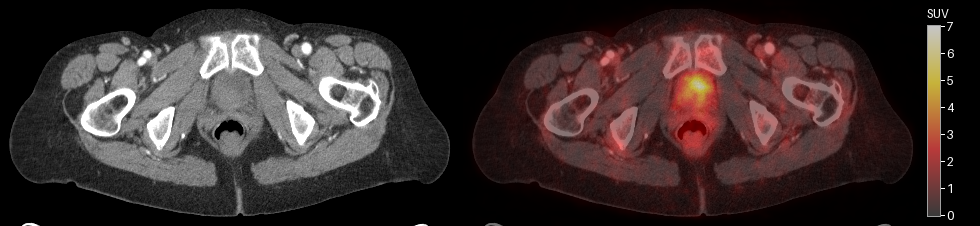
FDG PET/CT, axial view; left: CT; right: fused PET/CT.
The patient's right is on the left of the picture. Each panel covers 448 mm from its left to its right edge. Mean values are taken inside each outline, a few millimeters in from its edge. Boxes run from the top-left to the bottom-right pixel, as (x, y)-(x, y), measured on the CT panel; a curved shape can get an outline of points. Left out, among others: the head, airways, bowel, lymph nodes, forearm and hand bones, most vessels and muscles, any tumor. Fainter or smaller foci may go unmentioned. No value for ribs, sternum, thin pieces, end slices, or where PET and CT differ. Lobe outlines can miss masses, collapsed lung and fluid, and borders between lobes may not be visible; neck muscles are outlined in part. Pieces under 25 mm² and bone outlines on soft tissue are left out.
Pelvic level.
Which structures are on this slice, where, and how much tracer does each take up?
| Structure | Location | Uptake |
|---|---|---|
| urinary bladder | (212, 71)-(252, 108) | peak SUV 6.7 in this picture |
| left femoral artery | (301, 43)-(311, 53) | - |
| left femoral vein | (292, 46)-(300, 54) | - |
| left gluteus maximus | (256, 126)-(380, 184) | SUVmean 0.6 |
| right gluteus maximus | (86, 138)-(214, 185) | SUVmean 0.7 |
| left iliopsoas | (312, 48)-(342, 74) | SUVmean 1.1 |
| right iliopsoas | (113, 61)-(137, 85) | SUVmean 0.7 |
| left pubic bone | (232, 34)-(262, 76) | SUVmean 1.8 |
| left ischium | (287, 100)-(314, 145) | SUVmean 1.2 |
| right pubic bone | (200, 37)-(228, 79) | SUVmean 1.5 |
| right ischium | (147, 108)-(174, 148) | SUVmean 1.2 |
| left femur | (318, 76)-(380, 125) | SUVmean 0.8 |
| right femur | (81, 88)-(135, 135) | SUVmean 0.7 |
On PET there is increased uptake at (226, 77)-(245, 94), in or next to the urinary bladder (peak SUV 6.7 in this picture).